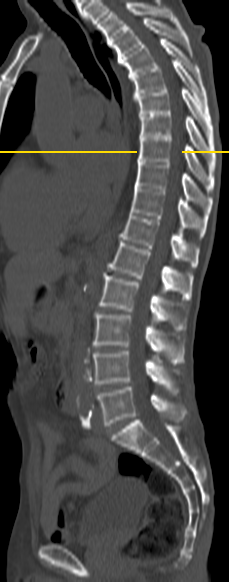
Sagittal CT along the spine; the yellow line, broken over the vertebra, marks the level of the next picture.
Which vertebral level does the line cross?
The line crosses the T9 vertebral body.
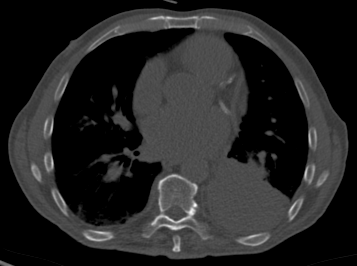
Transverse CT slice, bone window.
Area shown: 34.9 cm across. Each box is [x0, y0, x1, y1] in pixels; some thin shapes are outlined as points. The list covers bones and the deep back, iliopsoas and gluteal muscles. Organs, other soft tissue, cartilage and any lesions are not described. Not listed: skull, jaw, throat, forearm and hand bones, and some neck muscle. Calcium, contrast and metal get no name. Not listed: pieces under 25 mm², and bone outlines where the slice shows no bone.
On this slice:
- Part of T8: [173, 235, 180, 251]
- T9 vertebra: [143, 175, 208, 238]
- Left 4th rib: [244, 25, 268, 44]
- Left 5th rib: [295, 79, 308, 106]
- Left 6th rib: [309, 129, 316, 151]
- Left 7th rib: [304, 164, 314, 183]
- Left 8th rib: [289, 198, 302, 221]
- Left 9th rib: [235, 233, 268, 245]
- Right 4th rib: [87, 25, 122, 51]
- Right 5th rib: [55, 75, 68, 100]
- Right 6th rib: [44, 118, 52, 138]
- Right 7th rib: [44, 153, 52, 174]
- Right 8th rib: [52, 189, 68, 215]
- Right 9th rib: [84, 230, 112, 240]
- Sternum: [164, 16, 200, 27]
- Left scapula: [316, 171, 327, 186]
- Right scapula: [31, 163, 41, 181]
- Left deep back muscles: [183, 232, 220, 251]
- Right deep back muscles: [130, 232, 171, 249]